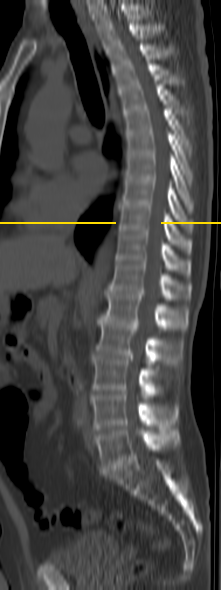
The yellow line on this side view shows where the following axial slice lies.
The line crosses the T10 vertebral body.
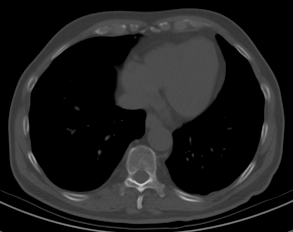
Axial CT, bone window.
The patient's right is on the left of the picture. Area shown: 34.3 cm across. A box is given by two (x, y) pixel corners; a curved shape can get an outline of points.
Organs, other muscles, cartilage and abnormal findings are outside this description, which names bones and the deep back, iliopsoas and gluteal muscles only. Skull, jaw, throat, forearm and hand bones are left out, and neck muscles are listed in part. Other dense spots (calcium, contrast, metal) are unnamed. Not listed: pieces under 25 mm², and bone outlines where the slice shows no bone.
Labeled structures:
- Part of T9: (137, 195)-(142, 207)
- T10 vertebra: (119, 146)-(164, 196)
- Left 6th rib: (236, 46)-(251, 60)
- Left 7th rib: (261, 85)-(269, 102)
- Left 8th rib: (261, 124)-(267, 143)
- Left 9th rib: (235, 163)-(254, 185)
- Left 10th rib: (174, 190)-(200, 201)
- Right 6th rib: (52, 46)-(65, 59)
- Right 7th rib: (27, 77)-(36, 91)
- Right 8th rib: (23, 117)-(28, 135)
- Right 9th rib: (28, 153)-(39, 172)
- Right 10th rib: (63, 192)-(88, 201)
- Left deep back muscles: (144, 193)-(185, 211)
- Right deep back muscles: (95, 191)-(135, 210)